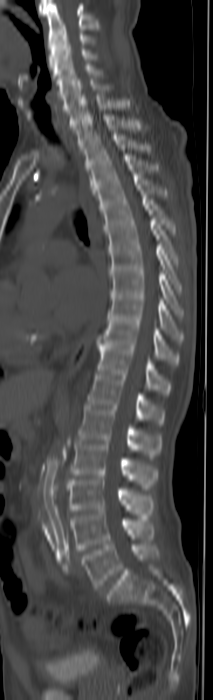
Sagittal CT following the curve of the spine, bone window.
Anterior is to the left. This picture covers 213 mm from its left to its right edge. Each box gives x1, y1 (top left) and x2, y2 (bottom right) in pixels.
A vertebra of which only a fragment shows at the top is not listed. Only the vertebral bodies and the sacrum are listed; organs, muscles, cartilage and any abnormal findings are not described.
C2: x1=46 y1=0 x2=66 y2=44 (only partly shown). C3 at x1=51 y1=38 x2=69 y2=54. The C4 vertebra is at x1=50 y1=55 x2=73 y2=71. The C5 vertebra is at x1=57 y1=73 x2=76 y2=89. C6 at x1=62 y1=85 x2=81 y2=104. C7 at x1=68 y1=100 x2=88 y2=124. The T1 vertebra is at x1=75 y1=120 x2=93 y2=140. T2: x1=83 y1=140 x2=103 y2=161. The T3 vertebra is at x1=91 y1=160 x2=115 y2=184. The T4 vertebra is at x1=96 y1=180 x2=123 y2=204. The T5 vertebra is at x1=103 y1=204 x2=130 y2=224. T6: x1=109 y1=224 x2=137 y2=249. T7: x1=111 y1=250 x2=142 y2=269. T8: x1=112 y1=270 x2=143 y2=294. T9 at x1=111 y1=295 x2=143 y2=319. The T10 vertebra is at x1=105 y1=320 x2=138 y2=345. T11: x1=99 y1=345 x2=131 y2=374. The T12 vertebra is at x1=89 y1=375 x2=122 y2=404. L1: x1=80 y1=410 x2=114 y2=439. The L2 vertebra is at x1=73 y1=445 x2=107 y2=474. The L3 vertebra is at x1=68 y1=480 x2=104 y2=509. L4 at x1=71 y1=514 x2=109 y2=546. L5: x1=83 y1=545 x2=121 y2=584. The sacrum and coccyx are at x1=106 y1=565 x2=189 y2=689.